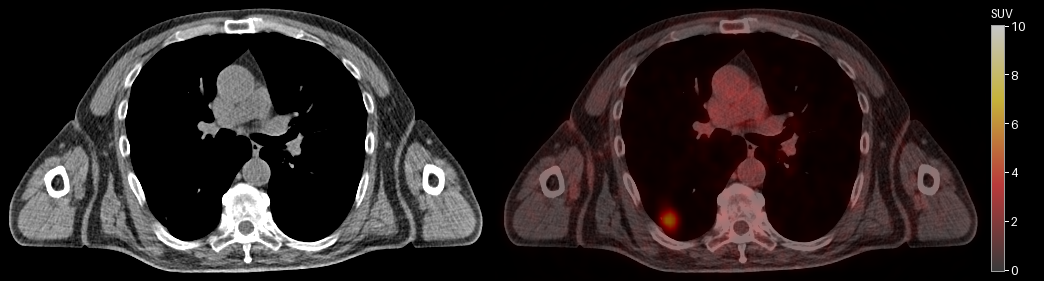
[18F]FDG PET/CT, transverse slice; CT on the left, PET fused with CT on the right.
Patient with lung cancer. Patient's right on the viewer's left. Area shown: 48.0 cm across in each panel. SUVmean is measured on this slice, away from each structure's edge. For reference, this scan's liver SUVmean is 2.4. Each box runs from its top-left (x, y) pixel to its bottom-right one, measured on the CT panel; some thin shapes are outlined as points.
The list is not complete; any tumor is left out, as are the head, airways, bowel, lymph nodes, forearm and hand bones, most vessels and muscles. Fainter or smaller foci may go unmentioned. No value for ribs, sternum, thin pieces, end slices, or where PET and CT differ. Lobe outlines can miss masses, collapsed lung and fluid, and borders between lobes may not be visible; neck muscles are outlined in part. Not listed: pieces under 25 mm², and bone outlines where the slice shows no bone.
The slice passes through the chest.
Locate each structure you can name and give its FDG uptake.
Structures:
- Left lower lobe: (260, 147) to (362, 240); SUVmean 0.4, well below the liver
- Right lower lobe: (144, 137) to (251, 240); SUVmean 0.5, well below the liver
- Left upper lobe: (244, 33) to (365, 156); SUVmean 0.4, well below the liver
- Right upper lobe: (126, 35) to (246, 189); SUVmean 0.3, well below the liver
- Aorta: (218, 64) to (253, 99) and (243, 157) to (269, 185); SUVmean 1.8, below the liver
- Pulmonary artery: (215, 87) to (271, 126) and (290, 141) to (300, 156); SUVmean 1.9, below the liver
- Left deep back muscles: (252, 244) to (286, 259); SUVmean 0.8
- Right deep back muscles: (203, 244) to (240, 260); SUVmean 0.9
- Left humerus: (423, 164) to (444, 195); SUVmean 0.6
- Right humerus: (44, 166) to (68, 197); SUVmean 0.6
- Sternum: (224, 18) to (256, 33)
- Vertebrae (parts of two levels): (226, 184) to (257, 196) and outline (263, 195) (268, 198) (268, 205) (263, 213) (262, 226) (279, 241) (279, 248) (270, 248) (259, 240) (235, 240) (217, 251) (212, 248) (212, 241) (230, 228) (224, 197) (232, 206) (239, 206) (245, 212) (246, 204) (249, 207) (257, 206) (260, 201) (265, 204) and (243, 243) to (249, 262); SUVmean 1.4
- Right ribs: (124, 66) to (140, 86) and (118, 101) to (126, 119) and (120, 137) to (129, 156) and (129, 173) to (145, 205) and (219, 216) to (227, 231) and (157, 229) to (199, 248)
- Left ribs: (309, 36) to (322, 43) and (343, 60) to (360, 79) and (363, 93) to (373, 112) and (364, 133) to (373, 152) and (355, 173) to (366, 206) and (265, 213) to (285, 239) and (287, 235) to (336, 249)
Focal uptake in the right lung field, in or next to the right lower lobe, at (166, 211) to (181, 229): peak SUV 5.8 in this picture.